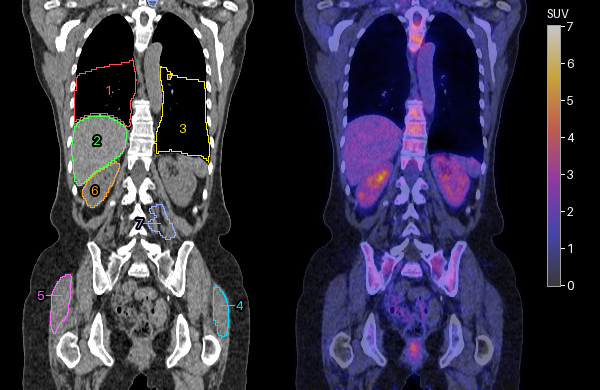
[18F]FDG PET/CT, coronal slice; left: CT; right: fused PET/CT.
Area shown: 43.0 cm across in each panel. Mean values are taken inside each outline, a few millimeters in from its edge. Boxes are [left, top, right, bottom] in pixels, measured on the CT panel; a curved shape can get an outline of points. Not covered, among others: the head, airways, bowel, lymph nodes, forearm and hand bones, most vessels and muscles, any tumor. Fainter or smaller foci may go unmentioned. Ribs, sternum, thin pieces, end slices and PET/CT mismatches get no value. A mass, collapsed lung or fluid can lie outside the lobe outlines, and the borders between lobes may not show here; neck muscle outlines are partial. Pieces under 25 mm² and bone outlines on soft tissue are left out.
The plane lies in the back part of the trunk.
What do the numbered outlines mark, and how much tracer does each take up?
1: right lower lobe, SUVmean 0.5
2: liver, SUVmean 2.2
3: left lower lobe, SUVmean 0.4
4: left gluteus maximus, SUVmean 0.7
5: right gluteus maximus, SUVmean 0.7
6: right kidney, SUVmean 3.2
7: left deep back muscles, SUVmean 0.6
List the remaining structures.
Left kidney: [157, 156, 196, 205]; SUVmean 2.8
Left upper lobe: [152, 13, 204, 80]; SUVmean 0.4
Right upper lobe: [77, 15, 132, 74]; SUVmean 0.4
Spleen: [177, 154, 206, 177]; SUVmean 2.0
Aorta: [143, 43, 162, 113]; SUVmean 1.7
Right deep back muscles: [97, 217, 129, 246] and [120, 0, 137, 8]; SUVmean 0.7
Left gluteus medius: [187, 249, 216, 333]; SUVmean 0.8
Right gluteus medius: [77, 251, 92, 306] and [57, 317, 70, 333]; SUVmean 0.8
Left psoas: [152, 169, 155, 173]
Right psoas: [119, 165, 125, 177]
Left ilium: [168, 240, 193, 295]; SUVmean 2.2
Left hip bone: [166, 313, 190, 366]; SUVmean 1.2
Right hip bone: [88, 313, 112, 365]; SUVmean 1.4
Right ilium: [87, 242, 109, 293]; SUVmean 2.2
Sacrum: [148, 249, 172, 286] and [106, 251, 129, 286] and [128, 262, 148, 276]; SUVmean 2.2
Left clavicle: [204, 0, 215, 5]
Right clavicle: [68, 2, 74, 5]
Left femur: [201, 336, 219, 365]; SUVmean 0.3
Right femur: [57, 334, 79, 366]; SUVmean 0.4
Left scapula: outline 201,17 216,22 217,38 222,45 222,59 219,64 220,81 215,39 212,30 201,21 and [223, 0, 236, 10]; SUVmean 1.4
Right scapula: [56, 19, 78, 51] and [45, 0, 58, 8]; SUVmean 1.1
Vertebrae (parts of 14 levels): [138, 0, 145, 5] and [123, 4, 125, 8] and [132, 6, 155, 14] and [133, 15, 153, 31] and [136, 32, 150, 46] and [137, 47, 144, 50] and [135, 101, 147, 102] and [132, 105, 151, 119] and [130, 122, 153, 136] and [127, 137, 153, 155] and [127, 156, 137, 168] and [142, 157, 150, 170] and [123, 176, 135, 201] and [138, 178, 153, 203] and [147, 193, 151, 201] and [121, 195, 126, 203] and [110, 201, 114, 203] and [129, 204, 145, 218] and [129, 221, 146, 235] and [119, 238, 135, 250] and [140, 240, 157, 252]; SUVmean 3.0
Right ribs: [126, 17, 131, 20] and [84, 30, 90, 38] and [76, 49, 80, 57] and [72, 66, 76, 74] and [70, 82, 73, 91] and [70, 99, 73, 108] and [70, 116, 73, 126] and [67, 137, 70, 145] and [68, 161, 71, 171] and [72, 186, 76, 194]
Left ribs: [154, 17, 159, 20] and [194, 30, 200, 38] and [203, 49, 207, 57] and [205, 66, 210, 74] and [206, 82, 210, 91] and [206, 99, 210, 110] and [206, 116, 210, 125] and [210, 137, 212, 147] and [208, 161, 211, 173] and [203, 189, 206, 198] and [193, 206, 196, 211]
Increased uptake in or close to the right kidney lies at [102, 171, 113, 183]; peak SUV 5.9 in this picture.
There is a focus of increased uptake in the lower neck or upper chest, near the midline, next to the spine (peak SUV 3.7 in this picture), at [141, 22, 146, 25]. At the edge of a vertebra, degenerative change or muscle can take up FDG; infection, inflammation or a tumor can look the same.